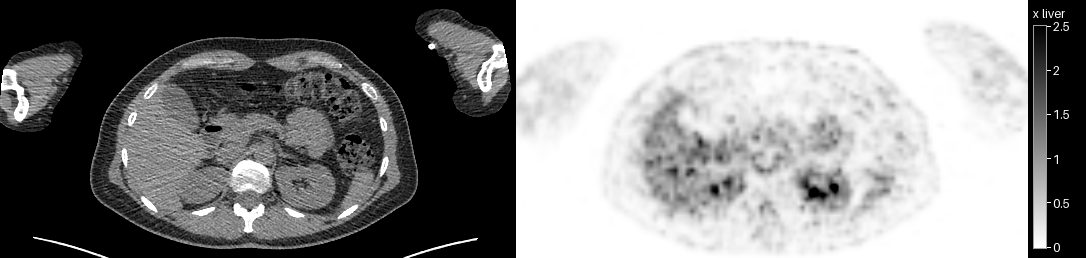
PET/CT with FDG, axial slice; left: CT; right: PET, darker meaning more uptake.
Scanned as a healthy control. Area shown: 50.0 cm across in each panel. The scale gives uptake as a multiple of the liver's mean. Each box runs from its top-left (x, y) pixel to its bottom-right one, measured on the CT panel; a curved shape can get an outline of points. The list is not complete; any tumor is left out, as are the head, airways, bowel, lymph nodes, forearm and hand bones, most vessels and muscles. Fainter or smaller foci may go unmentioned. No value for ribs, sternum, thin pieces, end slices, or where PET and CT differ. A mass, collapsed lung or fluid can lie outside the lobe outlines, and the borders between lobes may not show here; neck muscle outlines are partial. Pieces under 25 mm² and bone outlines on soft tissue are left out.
The slice passes through the abdomen.
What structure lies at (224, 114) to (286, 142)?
Pancreas, mean uptake 0.6 times the liver's.
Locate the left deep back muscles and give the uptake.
At (255, 210) to (314, 237); mean uptake 0.2 times the liver's.
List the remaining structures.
Left adrenal gland: (279, 151) to (294, 159)
Right ribs: (144, 84) to (156, 97) and (129, 112) to (136, 123) and (121, 149) to (126, 165) and (141, 196) to (156, 211) and (192, 207) to (213, 214)
Left ribs: (363, 83) to (376, 98) and (380, 118) to (385, 129) and (380, 156) to (387, 175) and (338, 206) to (356, 217) and (286, 209) to (303, 217)
Left kidney: (276, 166) to (334, 208); mean uptake 1.5 times the liver's
Inferior vena cava: (216, 145) to (243, 164); mean uptake 0.8 times the liver's
Liver: (127, 82) to (208, 211); mean uptake on this slice 1.0 times the whole liver's mean
Aorta: (253, 145) to (274, 164); mean uptake 0.8 times the liver's
Right kidney: (184, 169) to (225, 203); mean uptake 1.4 times the liver's
Spleen: (335, 168) to (375, 211); mean uptake 0.8 times the liver's
Vertebrae (parts of two levels): (234, 159) to (268, 175) and (234, 204) to (239, 211) and (237, 209) to (260, 231)
Left humerus: (477, 45) to (506, 91); mean uptake 0.3 times the liver's
Right humerus: (1, 69) to (28, 120); mean uptake 0.3 times the liver's
Gallbladder: (164, 85) to (200, 130); mean uptake 0.4 times the liver's
Right deep back muscles: (184, 209) to (242, 235); mean uptake 0.2 times the liver's
On PET there is increased uptake at (288, 181) to (310, 198) and (313, 183) to (322, 193), in or next to the left kidney (brightest of these: peak over 2.5 x liver, where the scale ends). Increased uptake in or close to the right kidney lies at (195, 186) to (201, 194); peak over 2.5 x liver, where the scale ends.